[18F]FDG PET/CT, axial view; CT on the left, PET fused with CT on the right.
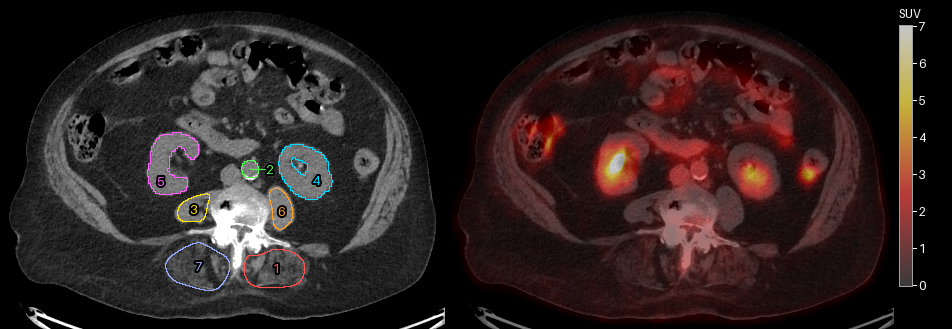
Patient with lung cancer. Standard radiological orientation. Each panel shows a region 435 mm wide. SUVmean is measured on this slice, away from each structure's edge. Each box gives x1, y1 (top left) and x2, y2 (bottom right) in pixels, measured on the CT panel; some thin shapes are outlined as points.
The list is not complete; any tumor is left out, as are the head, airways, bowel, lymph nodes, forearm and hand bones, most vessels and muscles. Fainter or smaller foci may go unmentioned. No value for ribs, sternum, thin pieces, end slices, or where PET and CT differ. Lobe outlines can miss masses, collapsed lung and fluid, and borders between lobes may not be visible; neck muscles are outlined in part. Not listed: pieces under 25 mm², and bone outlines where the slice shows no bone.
Abdomen.
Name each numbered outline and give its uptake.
1: left deep back muscles, SUVmean 0.7
2: aorta, SUVmean 2.1
3: right psoas, SUVmean 0.5
4: left kidney
5: right kidney, SUVmean 3.1
6: left psoas, SUVmean 0.6
7: right deep back muscles, SUVmean 0.5
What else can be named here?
Inferior vena cava: x1=221 y1=164 x2=240 y2=183; SUVmean 2.1
Vertebrae (parts of two levels): outline 236,206 264,208 264,232 288,246 274,243 257,249 253,241 247,239 242,242 238,255 236,245 252,231 249,226 231,225 235,234 228,232 222,243 213,242 207,233 189,233 191,230 215,228 217,223 213,214 230,211 and x1=223 y1=233 x2=232 y2=243 and x1=249 y1=240 x2=254 y2=246 and x1=233 y1=253 x2=240 y2=267; SUVmean 1.2
Increased uptake in or close to the left kidney lies at x1=299 y1=171 x2=305 y2=177; peak SUV 4.9 in this picture. Increased uptake in or close to the right kidney lies at x1=156 y1=151 x2=176 y2=178; peak above SUV 7, the top of the scale.